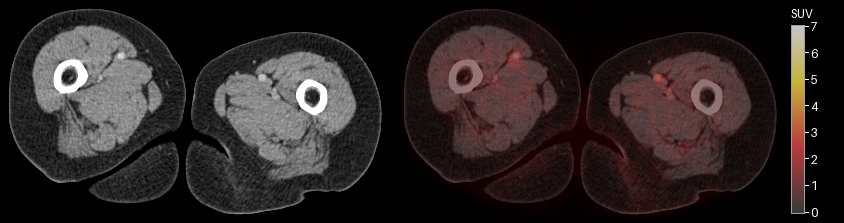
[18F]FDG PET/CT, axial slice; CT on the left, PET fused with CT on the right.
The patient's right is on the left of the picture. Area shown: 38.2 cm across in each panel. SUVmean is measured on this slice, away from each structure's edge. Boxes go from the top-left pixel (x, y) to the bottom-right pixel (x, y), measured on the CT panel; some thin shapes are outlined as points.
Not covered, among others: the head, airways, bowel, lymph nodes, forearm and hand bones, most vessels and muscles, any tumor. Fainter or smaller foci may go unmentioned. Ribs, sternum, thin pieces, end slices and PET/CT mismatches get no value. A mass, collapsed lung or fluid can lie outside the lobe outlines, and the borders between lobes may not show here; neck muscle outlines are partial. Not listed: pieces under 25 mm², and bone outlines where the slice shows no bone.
Upper thighs.
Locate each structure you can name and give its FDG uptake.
[{"structure": "left gluteus maximus", "location": "(279, 139) to (321, 176)", "uptake": "SUVmean 0.5"}, {"structure": "right gluteus maximus", "location": "(66, 127) to (82, 150)"}, {"structure": "left femur", "location": "(296, 79) to (327, 114)", "uptake": "SUVmean 0.5"}, {"structure": "right femur", "location": "(54, 59) to (87, 93)", "uptake": "SUVmean 0.6"}]